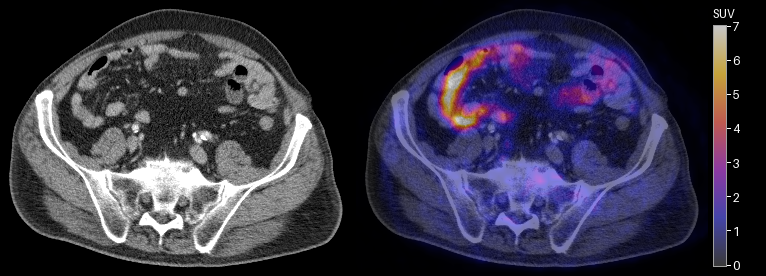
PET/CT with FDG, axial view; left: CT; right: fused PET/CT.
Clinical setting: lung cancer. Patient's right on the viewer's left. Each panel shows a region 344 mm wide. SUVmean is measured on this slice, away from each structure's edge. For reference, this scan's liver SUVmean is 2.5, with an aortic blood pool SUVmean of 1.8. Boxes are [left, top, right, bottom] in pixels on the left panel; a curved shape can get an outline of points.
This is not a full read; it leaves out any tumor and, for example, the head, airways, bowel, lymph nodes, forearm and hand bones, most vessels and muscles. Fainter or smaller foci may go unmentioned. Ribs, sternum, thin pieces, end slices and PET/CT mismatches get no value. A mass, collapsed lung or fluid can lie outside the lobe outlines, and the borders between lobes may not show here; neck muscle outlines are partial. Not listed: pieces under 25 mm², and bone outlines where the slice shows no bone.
The slice passes through the pelvis.
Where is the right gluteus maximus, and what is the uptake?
Outline 43,193 51,194 85,214 98,227 101,238 96,241 86,238 52,216 43,206; SUVmean 0.6.
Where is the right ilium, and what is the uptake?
Outline 45,90 53,94 51,124 65,152 88,170 107,171 105,187 116,200 127,224 124,241 117,243 109,238 83,177 43,139 36,97; SUVmean 0.9.
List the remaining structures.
Left iliac vein: [191, 147, 207, 164]
Left iliac artery: [199, 131, 212, 141]
Left gluteus medius: outline 310,145 318,151 321,167 315,186 299,203 250,223 231,223 249,197 292,176; SUVmean 0.8
Left deep back muscles: [166, 233, 192, 253]; SUVmean 0.5
Sacrum: [106, 160, 222, 243]; SUVmean 1.2
Right iliac artery: [133, 125, 138, 132]
Right iliopsoas: [63, 128, 125, 169]; SUVmean 0.7
Right iliac vein: [126, 136, 138, 150]
Left gluteus maximus: [222, 220, 285, 253]; SUVmean 0.6
Left iliopsoas: [216, 128, 292, 183]; SUVmean 0.9
Left ilium: outline 297,114 307,117 310,127 299,145 292,167 249,190 228,217 212,249 208,252 197,249 194,231 206,214 222,201 225,184 238,187 261,179 283,161 290,149; SUVmean 0.9
Right deep back muscles: [129, 227, 155, 249]; SUVmean 0.6
Right gluteus medius: outline 25,134 38,139 85,188 91,200 90,209 63,198 37,175 23,150; SUVmean 0.7
There is also increased uptake at [85, 51, 132, 128] (peak above SUV 7, the top of the scale), outside the named organs.